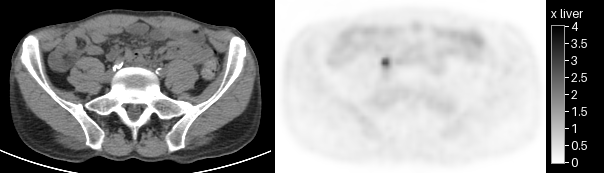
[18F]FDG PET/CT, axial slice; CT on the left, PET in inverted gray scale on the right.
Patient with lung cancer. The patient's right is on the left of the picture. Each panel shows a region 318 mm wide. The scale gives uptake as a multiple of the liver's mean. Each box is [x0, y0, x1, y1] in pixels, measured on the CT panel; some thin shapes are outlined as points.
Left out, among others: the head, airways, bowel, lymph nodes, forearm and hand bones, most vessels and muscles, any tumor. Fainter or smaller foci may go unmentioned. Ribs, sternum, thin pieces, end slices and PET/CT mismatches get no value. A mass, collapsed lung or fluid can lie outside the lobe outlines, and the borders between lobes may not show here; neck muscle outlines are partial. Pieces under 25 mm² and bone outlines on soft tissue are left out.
The slice passes through the pelvis.
| Structure | Location | Uptake |
|---|---|---|
| left iliac artery | [155, 67, 164, 75] | - |
| right iliac artery | [113, 58, 122, 69] | - |
| left iliac vein | [135, 61, 143, 65] | - |
| right iliac vein | [104, 70, 113, 80] | - |
| left paraspinal muscles | [139, 126, 164, 154] | about 0.3 x liver |
| right paraspinal muscles | [104, 124, 129, 153] | about 0.3 x liver |
| right gluteus maximus | [57, 138, 79, 148] | - |
| left gluteus medius | outline 249,66 252,68 253,78 241,110 214,131 191,138 189,132 196,121 231,91 | about 0.3 x liver |
| right gluteus medius | outline 19,69 29,76 43,95 79,124 82,131 79,137 72,137 55,129 32,110 22,92 17,76 | about 0.3 x liver |
| left psoas muscle | [165, 60, 195, 92] | about 0.3 x liver |
| left iliacus muscle | outline 223,72 221,84 213,94 202,101 192,101 193,97 202,92 | - |
| right psoas muscle | [69, 58, 103, 91] | about 0.4 x liver |
| right iliacus muscle | [55, 90, 77, 101] | - |
| left iliac bone | outline 234,37 243,41 245,49 238,75 191,122 185,132 183,146 170,150 166,136 186,114 188,105 196,106 207,101 222,84 227,70 230,44 | about 0.4 x liver |
| right iliac bone | outline 30,36 37,40 40,67 48,86 58,97 80,105 103,132 99,148 93,148 86,143 81,124 38,83 22,62 22,46 | about 0.5 x liver |
| sacrum | [85, 84, 187, 135] | about 0.7 x liver |
| vertebra | [116, 67, 153, 76] | - |